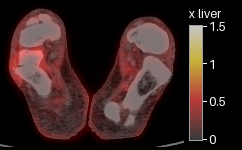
18F-FDG PET/CT, axial view; fused image.
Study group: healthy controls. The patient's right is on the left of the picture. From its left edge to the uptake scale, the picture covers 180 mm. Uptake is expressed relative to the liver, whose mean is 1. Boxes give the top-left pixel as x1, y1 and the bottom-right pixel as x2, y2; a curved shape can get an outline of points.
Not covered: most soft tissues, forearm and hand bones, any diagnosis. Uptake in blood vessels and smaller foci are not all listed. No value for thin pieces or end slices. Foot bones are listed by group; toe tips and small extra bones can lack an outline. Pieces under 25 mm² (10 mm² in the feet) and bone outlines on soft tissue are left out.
Ankle or foot level.
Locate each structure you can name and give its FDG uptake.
Left tarsal bones, x1=104 y1=23 x2=168 y2=125, mean uptake 0.1 times the liver's. Right tarsal bones x1=15 y1=13 x2=60 y2=98: mean uptake 0.1 times the liver's.